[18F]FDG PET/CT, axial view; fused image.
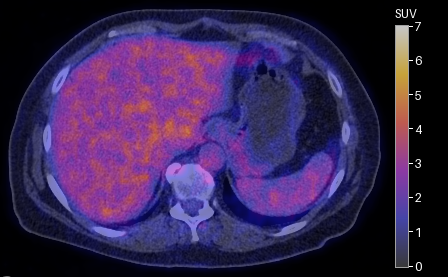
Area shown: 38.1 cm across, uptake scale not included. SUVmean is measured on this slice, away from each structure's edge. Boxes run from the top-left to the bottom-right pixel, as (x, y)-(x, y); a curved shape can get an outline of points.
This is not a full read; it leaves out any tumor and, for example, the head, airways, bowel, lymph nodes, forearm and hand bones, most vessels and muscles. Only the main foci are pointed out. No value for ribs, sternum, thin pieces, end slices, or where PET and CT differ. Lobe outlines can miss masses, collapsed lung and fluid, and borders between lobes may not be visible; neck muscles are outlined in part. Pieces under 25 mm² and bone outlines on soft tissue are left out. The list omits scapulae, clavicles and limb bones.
Lower chest and upper abdomen.
Liver, (50, 35)-(240, 222), SUVmean about 3.0. Left lower lobe at outline (224, 181) (237, 202) (252, 213) (270, 218) (299, 217) (268, 225) (250, 222) (233, 211) (224, 200). Spleen, (237, 152)-(333, 216), SUVmean about 2.3, below the liver. Stomach, (215, 58)-(305, 176), SUVmean about 1.0, well below the liver. Aorta (198, 143)-(225, 169): SUVmean about 2.4, below the liver. Inferior vena cava at (172, 132)-(182, 145). The left deep back muscles are at (200, 220)-(256, 248), SUVmean about 0.8. Right deep back muscles, (130, 220)-(188, 248), SUVmean about 1.0. The vertebrae (parts of two levels) are at (167, 164)-(212, 212) and (172, 203)-(183, 212) and outline (170, 210) (178, 215) (185, 213) (192, 218) (210, 212) (212, 214) (197, 223) (197, 240) (193, 240) (192, 229) (189, 224) (185, 220) (173, 217). Right ribs at (53, 64)-(69, 91) and (44, 124)-(49, 149) and (47, 173)-(69, 209) and (93, 227)-(123, 236). Left ribs: (327, 70)-(340, 94) and (343, 121)-(348, 142) and (329, 169)-(343, 196) and (277, 221)-(306, 234).